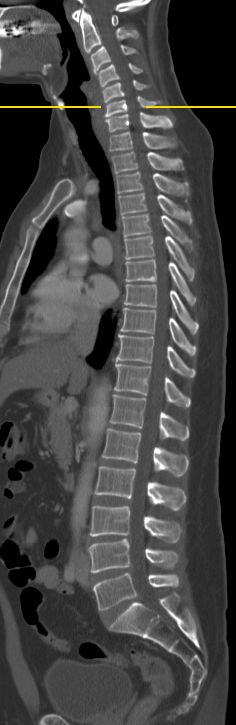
Sagittal CT along the spine; the yellow line, broken over the vertebra, marks the level of the next picture.
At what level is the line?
The slice is at C6.
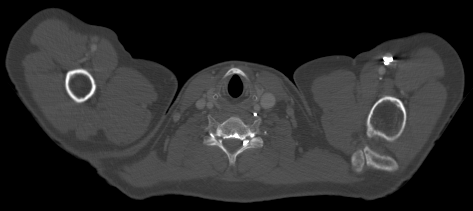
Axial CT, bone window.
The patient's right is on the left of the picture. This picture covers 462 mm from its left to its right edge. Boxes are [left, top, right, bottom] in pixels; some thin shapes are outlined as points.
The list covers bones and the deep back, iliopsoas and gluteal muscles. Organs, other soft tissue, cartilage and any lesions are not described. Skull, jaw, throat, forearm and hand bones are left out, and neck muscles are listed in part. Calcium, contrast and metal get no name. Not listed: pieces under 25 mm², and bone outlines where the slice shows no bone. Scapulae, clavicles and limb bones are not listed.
The C6 vertebra is at outline 209,115 220,124 229,118 239,118 246,125 260,119 254,134 245,138 262,146 244,149 231,164 228,155 217,144 206,142 220,139 222,146 234,153 243,146 243,141 217,135 216,126 208,131. Part of C7 at [204, 132, 216, 143] and [251, 135, 262, 143]. The left paraspinal muscles (part) are at [240, 152, 270, 175]. The right paraspinal muscles (part) are at [191, 150, 222, 171].